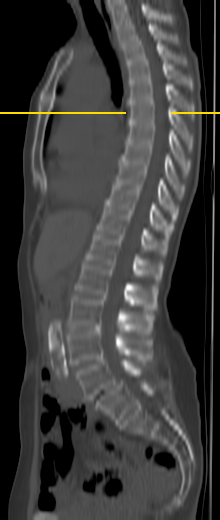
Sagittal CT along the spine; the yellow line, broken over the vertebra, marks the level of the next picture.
The slice is at T6.
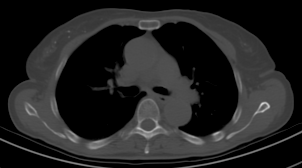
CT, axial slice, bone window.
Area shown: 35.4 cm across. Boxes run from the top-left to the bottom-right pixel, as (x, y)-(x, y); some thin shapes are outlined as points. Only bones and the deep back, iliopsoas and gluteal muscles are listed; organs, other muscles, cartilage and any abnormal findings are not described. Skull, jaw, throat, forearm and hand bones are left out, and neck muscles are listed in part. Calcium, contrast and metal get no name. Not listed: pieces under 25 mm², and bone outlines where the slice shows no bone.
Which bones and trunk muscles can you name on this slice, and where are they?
On this slice:
Part of T5: (144, 144)-(148, 152)
T6: outline (145, 99) (151, 99) (156, 104) (159, 112) (157, 123) (164, 129) (171, 130) (172, 135) (158, 133) (146, 138) (134, 133) (123, 139) (123, 131) (137, 126) (137, 110)
Left rib 3: (234, 72)-(241, 92)
Left rib 4: (232, 108)-(240, 123)
Left rib 5: (212, 132)-(222, 140)
Left rib 6: (182, 132)-(202, 143)
Right rib 3: (56, 59)-(65, 78)
Right rib 4: (51, 98)-(58, 117)
Right rib 5: (66, 130)-(79, 142)
Right rib 6: (89, 138)-(109, 148)
Sternum: (138, 20)-(160, 30)
Left scapula: (226, 102)-(269, 138)
Right scapula: (25, 103)-(67, 137)
Left paraspinal muscles: (152, 136)-(178, 150)
Right paraspinal muscles: (118, 136)-(144, 150)